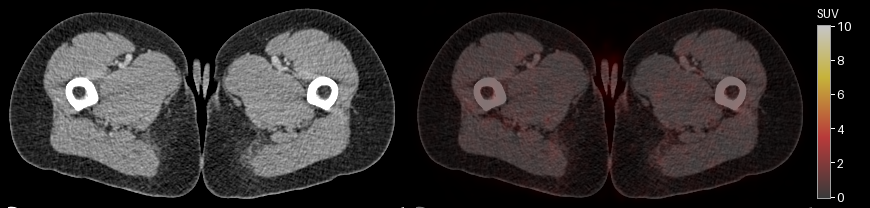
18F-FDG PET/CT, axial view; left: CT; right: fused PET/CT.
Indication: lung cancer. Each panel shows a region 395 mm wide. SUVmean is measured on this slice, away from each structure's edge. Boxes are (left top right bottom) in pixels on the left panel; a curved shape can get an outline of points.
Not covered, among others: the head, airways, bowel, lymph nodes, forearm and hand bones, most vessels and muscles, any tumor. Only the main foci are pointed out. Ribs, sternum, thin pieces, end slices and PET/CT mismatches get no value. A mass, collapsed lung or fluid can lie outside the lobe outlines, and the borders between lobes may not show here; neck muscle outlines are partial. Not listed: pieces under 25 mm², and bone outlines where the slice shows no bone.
Level of the upper thighs, below the pelvic bones.
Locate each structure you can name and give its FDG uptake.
Structures:
Left gluteus maximus: (254 113 347 174); SUVmean 0.3
Right gluteus maximus: (54 116 154 172); SUVmean 0.4
Left femur: (307 76 337 108); SUVmean 0.6
Right femur: (66 77 97 109); SUVmean 0.6